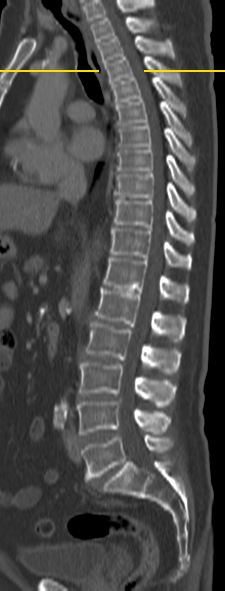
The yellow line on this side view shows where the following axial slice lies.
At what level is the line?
The slice is at T4.
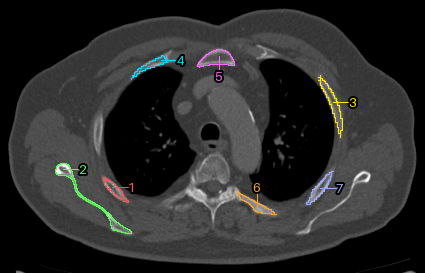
CT, axial slice, bone window.
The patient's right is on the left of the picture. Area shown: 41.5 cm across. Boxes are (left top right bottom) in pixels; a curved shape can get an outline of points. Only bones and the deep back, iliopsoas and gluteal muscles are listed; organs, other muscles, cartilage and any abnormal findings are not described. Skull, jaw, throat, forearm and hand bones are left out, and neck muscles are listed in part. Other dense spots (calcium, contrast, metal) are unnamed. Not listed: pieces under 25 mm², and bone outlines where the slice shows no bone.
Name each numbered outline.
1: right rib 4
2: right scapula
3: left rib 3
4: right rib 2
5: sternum
6: left rib 5
7: left rib 4
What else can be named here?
T4: (197 152 230 184) and outline 191,192 205,194 208,198 231,192 234,197 217,206 212,221 211,209 191,196
Part of T5: (177 205 190 208) and (192 188 203 193) and (221 189 231 194)
Left rib 2: (261 48 277 57)
Right rib 3: (94 114 102 154)
Right rib 5: (165 175 195 204)
Left scapula: outline 360,171 367,171 370,174 367,182 356,184 341,204 320,214 307,232 297,233 315,216 341,201 348,194 353,178
Left paraspinal muscles: (218 206 254 230)
Right paraspinal muscles: (172 205 208 228)